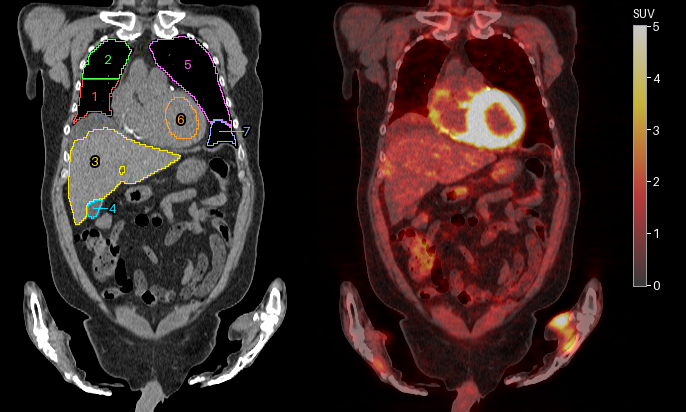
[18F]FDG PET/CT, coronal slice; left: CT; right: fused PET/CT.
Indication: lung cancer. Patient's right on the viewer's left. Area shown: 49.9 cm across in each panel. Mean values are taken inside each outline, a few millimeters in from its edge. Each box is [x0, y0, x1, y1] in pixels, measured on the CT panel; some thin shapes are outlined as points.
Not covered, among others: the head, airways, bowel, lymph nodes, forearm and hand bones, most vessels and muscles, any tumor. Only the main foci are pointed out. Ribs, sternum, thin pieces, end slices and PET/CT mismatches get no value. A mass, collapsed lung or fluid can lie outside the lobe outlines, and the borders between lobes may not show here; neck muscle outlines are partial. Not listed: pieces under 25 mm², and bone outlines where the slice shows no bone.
The plane lies in the front part of the trunk.
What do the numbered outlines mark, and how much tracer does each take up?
1: right middle lobe, SUVmean 0.7
2: right upper lobe, SUVmean 0.6
3: liver, SUVmean 1.5
4: gallbladder, SUVmean 1.1
5: left upper lobe, SUVmean 0.7
6: left ventricle, SUVmean 2.3
7: left lower lobe, SUVmean 0.5
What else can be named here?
Stomach: [176, 157, 205, 183] and [126, 185, 151, 201]; SUVmean 1.6
Myocardium: outline 167,90 187,92 203,112 205,124 203,136 193,143 176,145 160,136 155,128 152,105 155,99; above SUV 5, the top of the scale
Right atrium: [110, 82, 139, 128]; SUVmean 2.1
Right ventricle: [129, 105, 175, 145]; SUVmean 3.2
Aorta: [129, 58, 149, 102]; SUVmean 1.0
Main pulmonary artery: [148, 67, 166, 96]; SUVmean 1.0
Left clavicle: [158, 11, 183, 27]; SUVmean 1.3
Right clavicle: [100, 13, 134, 31]; SUVmean 1.2
Sternum: [154, 24, 163, 36] and [131, 30, 138, 38]
Right ribs: [117, 32, 119, 36] and [100, 36, 106, 40] and [88, 47, 93, 51] and [80, 60, 84, 68] and [76, 81, 79, 89] and [72, 103, 76, 111] and [63, 125, 68, 134] and [63, 152, 68, 160] and [61, 169, 66, 175]
Left ribs: [188, 34, 193, 38] and [202, 43, 207, 48] and [213, 58, 217, 63] and [219, 77, 223, 85] and [226, 97, 229, 106] and [232, 120, 237, 128] and [238, 144, 243, 156]
Focal uptake in or next to an elbow, forearm or hand, at [238, 315, 251, 325]: peak above SUV 5, the top of the scale.